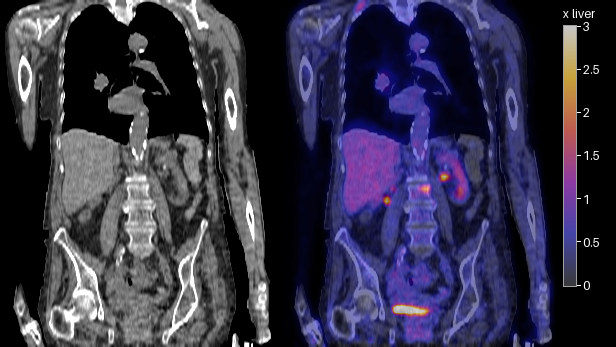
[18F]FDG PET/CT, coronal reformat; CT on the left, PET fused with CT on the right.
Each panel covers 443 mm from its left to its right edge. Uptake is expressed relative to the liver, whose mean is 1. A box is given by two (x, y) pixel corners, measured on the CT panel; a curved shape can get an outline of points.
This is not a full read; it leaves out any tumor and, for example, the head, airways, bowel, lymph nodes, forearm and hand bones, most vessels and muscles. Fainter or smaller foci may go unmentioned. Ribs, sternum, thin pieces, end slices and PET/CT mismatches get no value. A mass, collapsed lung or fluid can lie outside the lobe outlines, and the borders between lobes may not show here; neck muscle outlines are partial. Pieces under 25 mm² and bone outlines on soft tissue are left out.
The plane lies in the middle of the trunk.
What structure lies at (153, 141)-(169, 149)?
Stomach with its contents.
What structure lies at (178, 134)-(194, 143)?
Spleen.
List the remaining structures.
Left psoas muscle: (150, 175)-(170, 240); about 0.4 x liver
Right humerus: (18, 56)-(31, 102) and (17, 19)-(36, 37); about 0.4 x liver
Right iliopsoas muscle: outline (73, 244) (81, 253) (90, 253) (96, 259) (103, 259) (99, 274) (95, 274) (93, 269) (86, 265) (84, 259) (80, 258) (73, 249); about 0.4 x liver
Pulmonary artery: (140, 63)-(157, 74) and (98, 78)-(109, 87)
Right ischiopubic ramus and ischium: (108, 328)-(113, 343)
Left atrium: (111, 91)-(136, 112); about 0.7 x liver
Left scapula: outline (166, 0) (175, 0) (176, 3) (190, 3) (191, 0) (195, 0) (195, 12) (199, 21) (206, 22) (207, 27) (201, 27) (199, 30) (194, 16) (188, 12) (184, 5) (174, 5) (173, 2) (166, 2)
Left ribs: (139, 0)-(143, 2) and (152, 0)-(158, 2) and (174, 13)-(180, 21) and (185, 31)-(190, 40) and (193, 63)-(197, 68) and (197, 78)-(201, 90) and (202, 100)-(206, 112) and (207, 122)-(211, 130) and (208, 150)-(210, 155)
Right scapula: (36, 16)-(58, 40) and (32, 6)-(39, 8); about 0.4 x liver
Left adrenal: (152, 147)-(154, 152)
Left iliacus muscle: (177, 241)-(195, 258)
Left humerus: (225, 88)-(236, 130); about 0.4 x liver
Upper lobe of the right lung: (64, 6)-(129, 87); about 0.2 x liver
Left iliac vein: (156, 250)-(168, 271)
Aorta: (130, 113)-(149, 155) and (130, 34)-(146, 49); about 0.7 x liver
Left iliac bone, acetabulum and ischium: outline (203, 219) (207, 224) (192, 263) (192, 277) (197, 305) (193, 309) (190, 318) (187, 321) (183, 321) (179, 327) (172, 331) (167, 343) (162, 343) (164, 328) (172, 327) (174, 309) (182, 290) (179, 266) (182, 259) (196, 249); about 0.4 x liver
Lower lobe of the left lung: (138, 44)-(207, 140); about 0.1 x liver
Right femur: (49, 294)-(95, 340); about 0.2 x liver
Left gluteus minimus: (194, 266)-(202, 296)
Right ribs: (110, 6)-(112, 12) and (71, 13)-(80, 21) and (62, 34)-(66, 40) and (60, 50)-(63, 55) and (60, 63)-(63, 68) and (59, 78)-(63, 87) and (60, 94)-(63, 105) and (61, 113)-(63, 124) and (56, 138)-(59, 149)
Right psoas muscle: (100, 188)-(121, 255); about 0.5 x liver
Right iliac vein: (114, 247)-(123, 255)
Left gluteus maximus: (216, 281)-(226, 315) and (202, 331)-(216, 346); about 0.3 x liver
Middle lobe of the right lung: (64, 84)-(100, 105); about 0.1 x liver
Left kidney: outline (158, 156) (169, 156) (170, 159) (176, 159) (177, 165) (184, 175) (184, 180) (187, 181) (187, 193) (189, 196) (182, 205) (174, 205) (168, 199) (168, 197) (178, 197) (179, 191) (175, 183) (174, 172) (171, 171) (170, 166) (157, 165) (155, 162); about 1.1 x liver
Right kidney: (88, 197)-(100, 208)
Pancreas: (167, 150)-(176, 158)
Upper lobe of the left lung: (130, 3)-(187, 58); about 0.2 x liver
Vertebrae (parts of 7 levels): (106, 0)-(113, 2) and (111, 0)-(137, 21) and (122, 19)-(130, 24) and (128, 175)-(145, 180) and (126, 184)-(151, 202) and (125, 206)-(154, 224) and (128, 228)-(153, 246); about 0.7 x liver
IVC: (113, 153)-(118, 168)
Left gluteus medius: (199, 231)-(218, 305); about 0.3 x liver
Bladder: (130, 306)-(155, 315); peak above the display maximum of 3 x liver
Right iliac bone and acetabulum: outline (59, 228) (64, 228) (66, 240) (71, 249) (77, 253) (80, 259) (83, 259) (85, 265) (96, 275) (96, 287) (102, 306) (103, 318) (97, 318) (96, 315) (94, 318) (95, 306) (87, 296) (73, 296) (73, 291) (77, 287) (73, 259) (70, 258) (61, 243) (53, 240); about 0.5 x liver
Lower lobe of the right lung: (63, 94)-(131, 143) and (113, 56)-(131, 93); about 0.2 x liver
Right gluteus minimus: (58, 250)-(76, 305); about 0.3 x liver
Right gluteus medius: (48, 247)-(63, 305); about 0.3 x liver
Liver: (62, 128)-(116, 212); mean uptake on this slice 1.0 times the whole liver's mean
Increased uptake in or close to the bladder lies at (112, 306)-(146, 315); peak above the display maximum of 3 x liver. On PET there is increased uptake at (160, 175)-(165, 180), in or next to the left kidney (peak above the display maximum of 3 x liver). Increased uptake in or close to the right kidney lies at (103, 197)-(107, 202); up to 2.9 x liver.